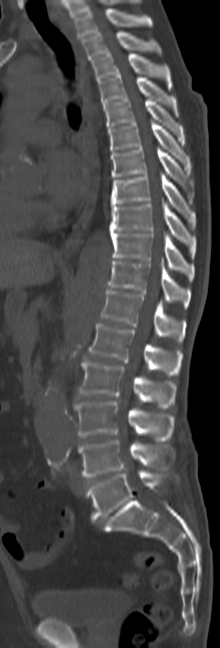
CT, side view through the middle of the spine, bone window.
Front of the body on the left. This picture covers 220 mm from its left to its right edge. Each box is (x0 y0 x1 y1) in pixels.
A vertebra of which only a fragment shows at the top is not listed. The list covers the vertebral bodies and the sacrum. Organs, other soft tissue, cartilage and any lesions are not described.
Vertebral bodies, top to bottom:
- C7: (66 0 86 14) (only partly shown)
- T1: (75 16 95 35)
- T2: (84 35 106 56)
- T3: (93 57 115 77)
- T4: (99 77 125 100)
- T5: (105 102 132 125)
- T6: (110 126 140 149)
- T7: (112 150 146 176)
- T8: (112 177 149 203)
- T9: (112 207 152 230)
- T10: (112 234 152 260)
- T11: (111 261 149 290)
- T12: (104 291 143 323)
- L1: (91 324 132 359)
- L2: (82 363 122 394)
- L3: (78 402 117 434)
- L4: (82 441 121 476)
- L5: (90 474 131 515)
- Sacrum and coccyx: (105 498 201 635)